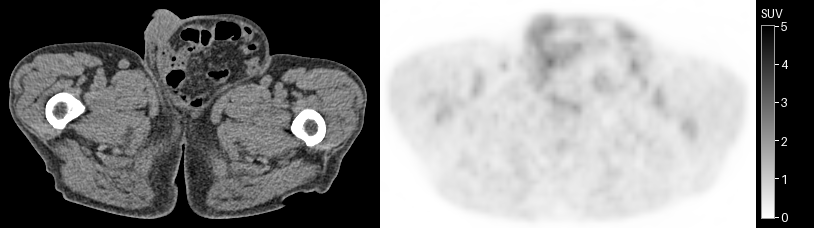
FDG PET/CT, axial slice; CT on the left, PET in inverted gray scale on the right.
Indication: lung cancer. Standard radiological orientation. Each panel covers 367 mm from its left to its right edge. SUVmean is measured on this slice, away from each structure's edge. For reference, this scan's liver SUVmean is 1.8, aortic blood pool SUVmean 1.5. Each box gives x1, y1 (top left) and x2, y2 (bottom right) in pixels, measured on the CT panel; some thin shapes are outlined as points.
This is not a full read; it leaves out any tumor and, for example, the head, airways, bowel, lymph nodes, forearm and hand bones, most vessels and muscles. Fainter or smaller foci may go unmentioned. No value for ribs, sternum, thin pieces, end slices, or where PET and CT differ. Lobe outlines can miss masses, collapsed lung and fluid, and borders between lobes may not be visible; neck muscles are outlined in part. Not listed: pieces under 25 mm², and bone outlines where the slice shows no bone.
Level of the upper thighs, below the pelvic bones.
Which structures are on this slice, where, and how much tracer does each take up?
Left gluteus maximus, x1=214 y1=158 x2=316 y2=202, SUVmean 0.5. Right gluteus maximus, x1=55 y1=143 x2=147 y2=203, SUVmean 0.6. Left femur, x1=291 y1=109 x2=325 y2=146, SUVmean 1.0. Right femur, x1=45 y1=92 x2=84 y2=128, SUVmean 1.0.